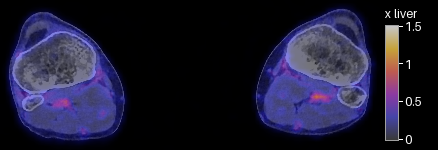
[18F]FDG PET/CT, axial slice; fused image.
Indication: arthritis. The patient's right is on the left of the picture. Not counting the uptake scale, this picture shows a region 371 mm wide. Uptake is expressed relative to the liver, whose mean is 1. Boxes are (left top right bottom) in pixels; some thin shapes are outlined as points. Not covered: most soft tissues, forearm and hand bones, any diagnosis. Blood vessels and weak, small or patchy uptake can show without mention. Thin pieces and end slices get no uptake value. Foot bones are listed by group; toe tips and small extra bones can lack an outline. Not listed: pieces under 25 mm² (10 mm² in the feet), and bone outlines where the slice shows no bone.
Knee region.
| Structure | Location | Uptake |
|---|---|---|
| left fibula | (337 84 366 107) | mean uptake 0.1 times the liver's |
| right fibula | (19 92 43 109) | mean uptake 0.2 times the liver's |
| left tibia | (287 24 367 86) | mean uptake 0.1 times the liver's |
| right tibia | (12 32 95 94) | mean uptake 0.1 times the liver's |